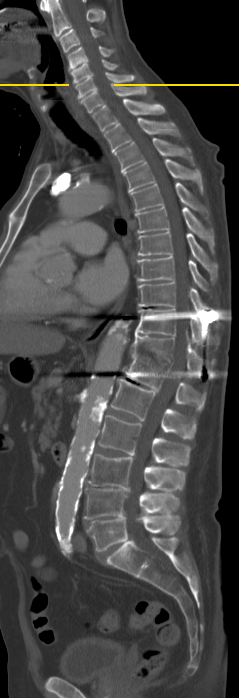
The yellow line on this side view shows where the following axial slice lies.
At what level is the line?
Level: C6.
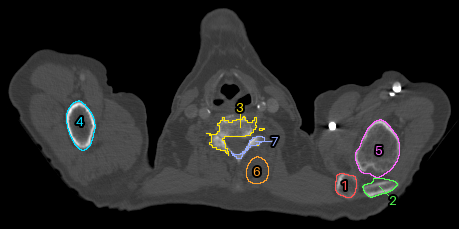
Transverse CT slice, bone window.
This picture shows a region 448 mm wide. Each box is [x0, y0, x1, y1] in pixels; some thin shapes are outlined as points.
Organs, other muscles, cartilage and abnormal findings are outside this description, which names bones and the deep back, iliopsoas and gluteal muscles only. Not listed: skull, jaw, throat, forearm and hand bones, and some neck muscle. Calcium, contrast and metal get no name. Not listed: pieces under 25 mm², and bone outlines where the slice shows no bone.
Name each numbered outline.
1: left clavicle
2: left scapula
3: C6 vertebra
4: right humerus
5: left humerus
6: left deep back muscles (part)
7: C7 vertebra
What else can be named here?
Right deep back muscles (part): [202, 157, 227, 182]